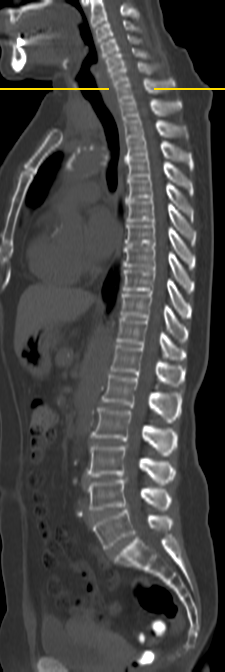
The yellow line on this side view shows where the following axial slice lies.
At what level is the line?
Level: C7.
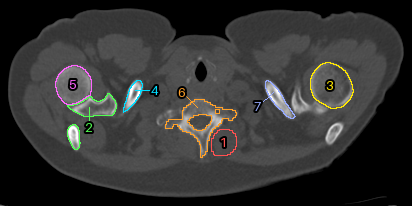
CT, axial slice, bone window.
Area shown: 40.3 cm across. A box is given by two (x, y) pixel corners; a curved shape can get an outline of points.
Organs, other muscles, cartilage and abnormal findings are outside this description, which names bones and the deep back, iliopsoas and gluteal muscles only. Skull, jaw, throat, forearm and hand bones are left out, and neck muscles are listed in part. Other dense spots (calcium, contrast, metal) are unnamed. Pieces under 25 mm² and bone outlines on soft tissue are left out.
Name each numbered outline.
1: left paraspinal muscles
2: right scapula
3: left humerus
4: right clavicle
5: right humerus
6: C7
7: left clavicle
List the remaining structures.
Left scapula: (290, 86)-(330, 116) and (325, 122)-(343, 144)
Right paraspinal muscles: (163, 133)-(195, 157)
Right rib: (157, 112)-(171, 124)